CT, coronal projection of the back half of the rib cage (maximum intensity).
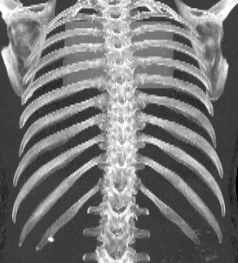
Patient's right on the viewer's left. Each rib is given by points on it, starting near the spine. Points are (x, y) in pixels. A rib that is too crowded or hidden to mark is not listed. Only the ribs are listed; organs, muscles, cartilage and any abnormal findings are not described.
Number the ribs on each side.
Right 3rd rib: (85, 17)
Left 3rd rib: (143, 15)
Right 4th rib: (87, 32) (66, 34) (47, 43)
Left 4th rib: (145, 28) (166, 27) (187, 35)
Right 5th rib: (88, 46) (67, 51) (48, 59)
Left 5th rib: (146, 43) (167, 44) (189, 51)
Right 6th rib: (89, 64) (69, 69) (49, 77)
Left 6th rib: (147, 61) (169, 62) (190, 68)
Right 7th rib: (91, 82) (70, 89) (50, 97)
Left 7th rib: (149, 77) (170, 82) (191, 89)
Right 8th rib: (92, 102) (71, 111) (50, 119)
Left 8th rib: (150, 99) (171, 103) (192, 113)
Right 9th rib: (92, 121) (71, 132) (50, 142)
Left 9th rib: (150, 120) (171, 127) (191, 137)
Right 10th rib: (91, 142) (70, 155) (49, 168)
Left 10th rib: (150, 139) (170, 150) (191, 162)
Right 11th rib: (91, 163) (69, 181) (47, 203)
Left 11th rib: (149, 161) (169, 175) (189, 194)
Right 12th rib: (89, 193) (68, 215) (45, 237)
Left 12th rib: (148, 193) (168, 212) (187, 231)